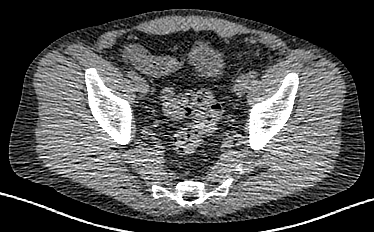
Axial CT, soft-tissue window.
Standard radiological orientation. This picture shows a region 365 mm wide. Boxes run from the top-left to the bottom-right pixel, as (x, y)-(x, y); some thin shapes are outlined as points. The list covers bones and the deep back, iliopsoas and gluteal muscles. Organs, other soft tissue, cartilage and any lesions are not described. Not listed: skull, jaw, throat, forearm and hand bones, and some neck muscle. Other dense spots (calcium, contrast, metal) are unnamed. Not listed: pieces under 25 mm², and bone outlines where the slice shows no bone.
The slice passes through the pelvis.
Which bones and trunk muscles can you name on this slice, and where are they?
Left iliac bone at (249, 73)-(298, 149). The right iliac bone is at (85, 68)-(131, 144). The sacrum is at (152, 178)-(231, 204). The left gluteus maximus is at (227, 147)-(332, 209). Right gluteus maximus at (41, 144)-(152, 209). The left gluteus medius is at (264, 70)-(340, 163). The right gluteus medius is at (35, 68)-(89, 150) and (107, 154)-(114, 158). Left gluteus minimus: outline (306, 76) (315, 76) (311, 109) (303, 121) (284, 137) (282, 133) (298, 106) (299, 91). Right gluteus minimus: outline (68, 67) (77, 70) (81, 100) (106, 138) (90, 132) (68, 106) (64, 95) (64, 71). Left iliopsoas muscle: (247, 51)-(301, 101). Right iliopsoas muscle at (79, 53)-(132, 98).